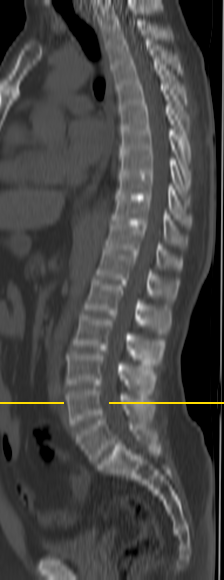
The yellow line on this side view shows where the following axial slice lies.
Level: L4.
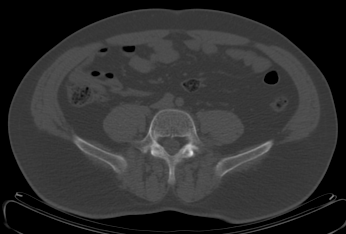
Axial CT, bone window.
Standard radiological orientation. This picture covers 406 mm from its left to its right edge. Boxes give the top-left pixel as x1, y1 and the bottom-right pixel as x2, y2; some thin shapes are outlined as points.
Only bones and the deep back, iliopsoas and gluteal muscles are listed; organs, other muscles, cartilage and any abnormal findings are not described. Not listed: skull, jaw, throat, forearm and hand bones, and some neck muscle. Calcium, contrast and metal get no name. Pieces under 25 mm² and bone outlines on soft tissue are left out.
| Structure | Location |
|---|---|
| L4 | x1=136 y1=110 x2=200 y2=183 |
| left iliac bone | outline 269,141 272,144 263,154 221,176 216,173 216,165 224,158 244,153 |
| right iliac bone | outline 74,136 122,157 126,163 124,170 117,172 106,162 84,152 74,142 |
| left paraspinal muscles | x1=178 y1=160 x2=215 y2=199 |
| right paraspinal muscles | x1=123 y1=154 x2=166 y2=198 |
| right gluteus medius | x1=88 y1=158 x2=105 y2=167 |
| left psoas muscle | x1=198 y1=111 x2=239 y2=142 |
| right psoas muscle | x1=105 y1=105 x2=147 y2=140 |